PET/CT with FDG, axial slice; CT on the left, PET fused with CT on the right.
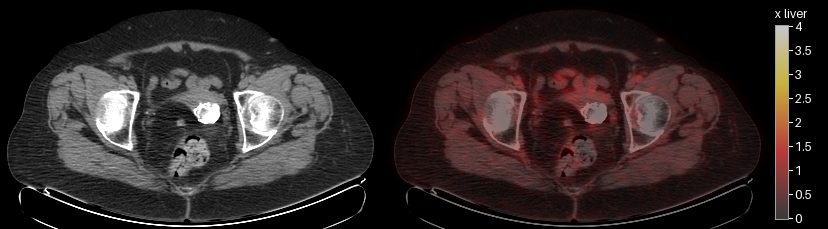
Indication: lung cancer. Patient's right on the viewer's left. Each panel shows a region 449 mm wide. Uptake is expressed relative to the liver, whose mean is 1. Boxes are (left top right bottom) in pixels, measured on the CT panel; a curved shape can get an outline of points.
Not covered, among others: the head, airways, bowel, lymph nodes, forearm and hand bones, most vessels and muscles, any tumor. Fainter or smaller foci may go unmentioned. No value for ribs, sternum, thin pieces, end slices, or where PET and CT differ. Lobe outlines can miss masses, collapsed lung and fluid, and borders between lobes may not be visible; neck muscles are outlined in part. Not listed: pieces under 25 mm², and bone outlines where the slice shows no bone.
The slice passes through the pelvis.
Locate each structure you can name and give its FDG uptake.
The left external iliac or femoral artery is at (247 75 254 82). The right external iliac or femoral artery is at (119 76 126 82). The left external iliac or femoral vein is at (238 79 247 88). The right external iliac or femoral vein is at (127 80 136 89). Left gluteus maximus (214 131 314 188): about 0.3 x liver. Right gluteus maximus, (58 129 160 190), about 0.4 x liver. Left gluteus medius: (294 94 325 134). The right gluteus medius is at (48 86 77 129), about 0.4 x liver. The left gluteus minimus is at (286 89 303 127). The right gluteus minimus is at outline 78,86 81,88 84,106 97,131 85,122 75,108 73,94. Left iliopsoas muscle, (250 69 289 91), about 0.4 x liver. Right iliopsoas muscle, (84 69 125 90), about 0.6 x liver. The left pelvic bone around the acetabulum is at (234 90 275 151), about 0.3 x liver. Right iliac bone and acetabulum (97 90 138 149): about 0.3 x liver. The left femur is at (248 95 282 131), about 0.1 x liver. Right femur at (96 99 123 126).